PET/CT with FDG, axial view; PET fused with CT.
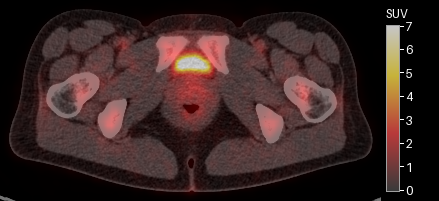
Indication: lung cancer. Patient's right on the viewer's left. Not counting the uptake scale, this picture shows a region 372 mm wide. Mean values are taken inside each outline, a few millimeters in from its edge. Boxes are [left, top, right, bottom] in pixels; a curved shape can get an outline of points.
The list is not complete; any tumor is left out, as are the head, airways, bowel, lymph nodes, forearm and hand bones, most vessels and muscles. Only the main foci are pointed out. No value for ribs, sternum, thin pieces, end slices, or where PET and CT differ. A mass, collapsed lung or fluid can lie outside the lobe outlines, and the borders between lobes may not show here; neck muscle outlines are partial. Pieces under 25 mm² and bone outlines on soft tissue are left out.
Pelvic level.
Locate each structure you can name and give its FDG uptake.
| Structure | Location | Uptake |
|---|---|---|
| urinary bladder | [173, 48, 210, 74] | peak over SUV 7, where the scale ends |
| left gluteus maximus | [210, 119, 343, 174] | SUVmean about 0.4 |
| right gluteus maximus | [39, 115, 173, 175] | SUVmean about 0.4 |
| left iliopsoas | [271, 49, 296, 72] | SUVmean about 0.6 |
| right iliopsoas | [88, 45, 112, 69] | SUVmean about 0.6 |
| left pubic bone | [197, 35, 228, 73] | SUVmean about 1.8 |
| left ischium | [257, 104, 283, 142] | SUVmean about 1.3 |
| right pubic bone | [155, 35, 188, 71] | SUVmean about 1.9 |
| right ischium | [98, 100, 125, 137] | SUVmean about 1.5 |
| left femur | [284, 76, 336, 122] | SUVmean about 0.8 |
| right femur | [46, 72, 99, 117] | SUVmean about 0.7 |